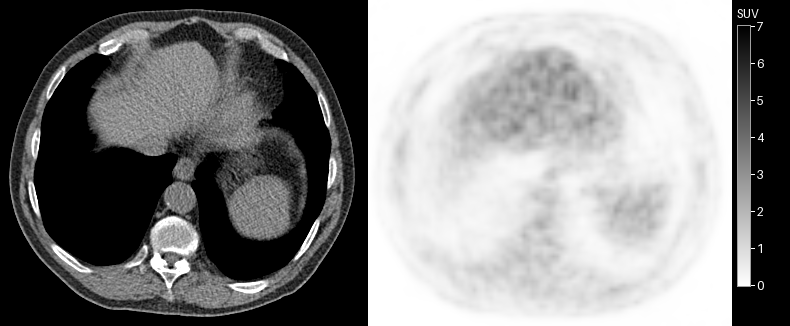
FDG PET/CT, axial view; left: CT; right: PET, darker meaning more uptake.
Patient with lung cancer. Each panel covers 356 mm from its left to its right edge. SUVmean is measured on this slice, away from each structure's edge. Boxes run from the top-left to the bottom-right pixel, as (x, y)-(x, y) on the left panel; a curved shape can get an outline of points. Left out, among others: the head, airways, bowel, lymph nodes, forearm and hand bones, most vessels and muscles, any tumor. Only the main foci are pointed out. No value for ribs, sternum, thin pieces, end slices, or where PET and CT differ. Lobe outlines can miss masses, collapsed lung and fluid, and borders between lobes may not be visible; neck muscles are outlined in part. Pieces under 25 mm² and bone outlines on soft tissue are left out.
Level of the lung bases and upper abdomen.
Anatomy and uptake:
Liver: (94, 42)-(214, 144); SUVmean 2.4
Left lower lobe: outline (295, 119) (322, 119) (327, 129) (330, 150) (321, 210) (301, 245) (284, 265) (253, 278) (232, 278) (212, 261) (206, 250) (201, 232) (200, 203) (192, 187) (197, 179) (195, 171) (211, 154) (224, 154) (213, 179) (224, 199) (234, 232) (258, 242) (279, 239) (302, 219) (309, 192) (305, 154) (291, 131) (278, 124); SUVmean 0.3
Right lower lobe: (35, 88)-(176, 264); SUVmean 0.4
Right middle lobe: (51, 56)-(107, 101); SUVmean 0.3
Left upper lobe: (274, 60)-(322, 122); SUVmean 0.2
Spleen: (231, 176)-(288, 235); SUVmean 1.6
Stomach: (238, 156)-(254, 172)
Myocardium: (211, 88)-(251, 141)
Right ventricle: (214, 77)-(234, 96)
Aorta: (165, 182)-(196, 213); SUVmean 1.3
Inferior vena cava: (135, 136)-(165, 155); SUVmean 1.4
Left deep back muscles: (177, 276)-(231, 304); SUVmean 0.9
Right deep back muscles: (95, 270)-(162, 295); SUVmean 1.0
Vertebrae (parts of two levels): (155, 217)-(179, 227) and (165, 239)-(197, 255) and (151, 253)-(165, 264) and (175, 260)-(187, 265) and outline (151, 262) (155, 265) (164, 266) (168, 270) (176, 270) (185, 266) (188, 270) (178, 275) (169, 287) (163, 276) (152, 267)
Right ribs: (46, 71)-(63, 99) and (32, 131)-(39, 158) and (29, 182)-(39, 216) and (54, 246)-(91, 272) and (127, 247)-(147, 265)
Left ribs: (318, 94)-(330, 127) and (328, 159)-(334, 188) and (294, 220)-(317, 259) and (229, 282)-(265, 292)